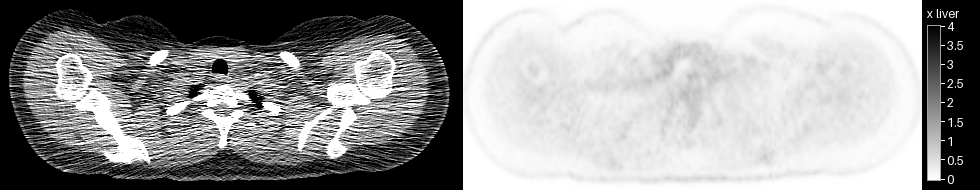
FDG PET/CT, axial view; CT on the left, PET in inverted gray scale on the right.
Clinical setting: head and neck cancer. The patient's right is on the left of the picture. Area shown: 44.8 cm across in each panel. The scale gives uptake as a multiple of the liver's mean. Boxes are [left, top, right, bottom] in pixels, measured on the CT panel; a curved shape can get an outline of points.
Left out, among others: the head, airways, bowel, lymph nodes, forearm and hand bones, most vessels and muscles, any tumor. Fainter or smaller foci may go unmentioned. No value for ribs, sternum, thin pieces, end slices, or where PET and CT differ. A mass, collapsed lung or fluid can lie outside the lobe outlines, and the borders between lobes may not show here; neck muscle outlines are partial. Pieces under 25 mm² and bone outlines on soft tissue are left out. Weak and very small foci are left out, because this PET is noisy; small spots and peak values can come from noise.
The slice passes through the thoracic inlet.
Anatomy and uptake:
Left thyroid lobe: [221, 51, 236, 69]
Right thyroid lobe: [206, 51, 220, 62]
Left deep back muscles: [230, 121, 256, 148]; mean uptake 0.4 times the liver's
Right deep back muscles: [189, 120, 218, 148]; mean uptake 0.4 times the liver's
Left clavicle: [280, 52, 298, 67]
Right clavicle: [149, 51, 167, 65]
Left humerus: [354, 51, 395, 98]; mean uptake 0.5 times the liver's
Right humerus: [55, 53, 92, 101]; mean uptake 0.4 times the liver's
Left scapula: outline 335,80 355,84 371,100 353,108 355,119 340,138 345,149 337,156 330,156 326,145 336,130 334,114 320,118 309,128 302,147 299,138 307,124 332,107 327,88; mean uptake 0.4 times the liver's
Right scapula: outline 90,88 113,95 121,133 139,139 148,160 114,161 105,154 114,147 109,134 97,124 91,111 79,110 75,105; mean uptake 0.4 times the liver's
Vertebra: [207, 86, 236, 106] and outline 202,111 212,112 220,117 226,117 236,111 242,112 229,126 225,135 225,145 221,147 219,145 220,129 217,123 202,114; mean uptake 0.8 times the liver's
Right rib: [194, 91, 206, 101] and [167, 101, 188, 114]
Left rib: [238, 92, 248, 99] and [262, 102, 278, 113]